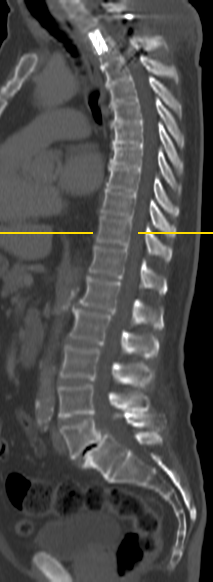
Sagittal CT along the spine; the yellow line, broken over the vertebra, marks the level of the next picture.
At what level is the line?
The line crosses the T11 vertebral body.
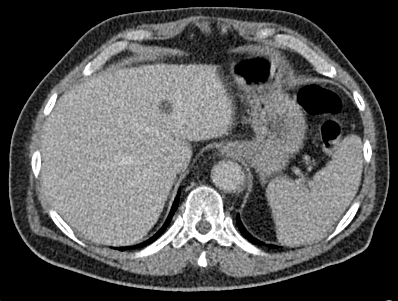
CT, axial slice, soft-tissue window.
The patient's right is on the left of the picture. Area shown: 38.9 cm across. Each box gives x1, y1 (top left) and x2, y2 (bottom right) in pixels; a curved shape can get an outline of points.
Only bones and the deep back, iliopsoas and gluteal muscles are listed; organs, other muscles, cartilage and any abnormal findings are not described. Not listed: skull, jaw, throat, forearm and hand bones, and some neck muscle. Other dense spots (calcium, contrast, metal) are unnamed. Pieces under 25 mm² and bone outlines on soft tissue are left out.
Part of T10: x1=198 y1=253 x2=206 y2=266. The T11 vertebra is at x1=173 y1=186 x2=231 y2=248. Left deep back muscles: x1=209 y1=244 x2=268 y2=274. The right deep back muscles are at x1=142 y1=243 x2=198 y2=271. Right ribs at x1=85 y1=66 x2=89 y2=72 and x1=45 y1=93 x2=55 y2=112 and x1=32 y1=150 x2=38 y2=174 and x1=50 y1=210 x2=83 y2=245 and outline 179,218 182,224 172,239 149,254 135,257 135,253 146,249 161,238. Left ribs: x1=326 y1=67 x2=334 y2=75 and x1=353 y1=92 x2=363 y2=109 and x1=364 y1=141 x2=369 y2=160 and x1=330 y1=203 x2=358 y2=237 and outline 227,218 234,230 244,240 265,254 255,254 238,245 225,229 224,223.